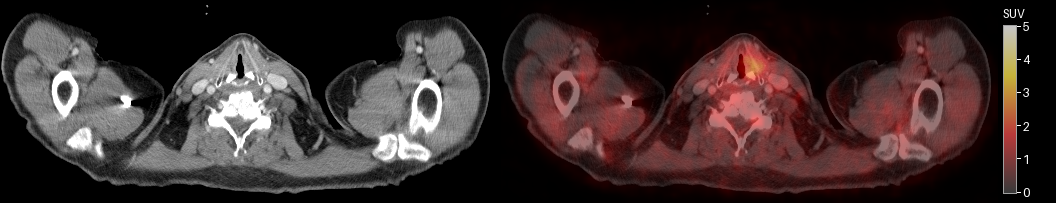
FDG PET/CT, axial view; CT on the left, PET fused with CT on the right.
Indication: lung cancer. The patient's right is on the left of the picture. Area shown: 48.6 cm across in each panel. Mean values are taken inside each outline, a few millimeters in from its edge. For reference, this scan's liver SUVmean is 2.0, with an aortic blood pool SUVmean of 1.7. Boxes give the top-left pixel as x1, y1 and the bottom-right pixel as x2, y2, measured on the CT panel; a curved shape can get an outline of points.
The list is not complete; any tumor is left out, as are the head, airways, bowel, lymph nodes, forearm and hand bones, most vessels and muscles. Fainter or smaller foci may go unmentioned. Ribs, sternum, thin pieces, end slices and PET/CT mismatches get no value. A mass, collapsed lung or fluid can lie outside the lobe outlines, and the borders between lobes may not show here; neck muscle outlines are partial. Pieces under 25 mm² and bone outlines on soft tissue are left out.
Level of the lower cervical spine.
Left deep back muscles (part) x1=248 y1=133 x2=276 y2=163: SUVmean 0.7. Right deep back muscles (part), x1=201 y1=134 x2=230 y2=158, SUVmean 0.8. The left clavicle is at x1=372 y1=135 x2=397 y2=159, SUVmean 0.6. The right clavicle is at x1=95 y1=143 x2=102 y2=155. Left humerus x1=404 y1=80 x2=441 y2=140: SUVmean 0.5. The right humerus is at x1=52 y1=71 x2=78 y2=119, SUVmean 0.7. The left scapula is at x1=397 y1=132 x2=429 y2=161, SUVmean 0.7. Right scapula: x1=67 y1=128 x2=91 y2=150. The cervical vertebrae (parts of two levels) are at x1=221 y1=91 x2=262 y2=116 and x1=209 y1=111 x2=223 y2=121 and x1=255 y1=114 x2=270 y2=124 and outline 209,120 217,122 225,120 237,136 245,133 252,123 267,123 270,126 254,127 245,136 242,147 235,155 237,143 234,136 223,126 211,126, SUVmean 1.1.